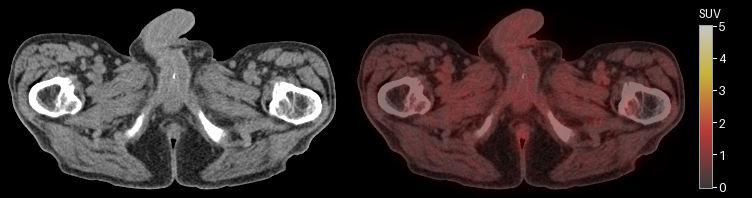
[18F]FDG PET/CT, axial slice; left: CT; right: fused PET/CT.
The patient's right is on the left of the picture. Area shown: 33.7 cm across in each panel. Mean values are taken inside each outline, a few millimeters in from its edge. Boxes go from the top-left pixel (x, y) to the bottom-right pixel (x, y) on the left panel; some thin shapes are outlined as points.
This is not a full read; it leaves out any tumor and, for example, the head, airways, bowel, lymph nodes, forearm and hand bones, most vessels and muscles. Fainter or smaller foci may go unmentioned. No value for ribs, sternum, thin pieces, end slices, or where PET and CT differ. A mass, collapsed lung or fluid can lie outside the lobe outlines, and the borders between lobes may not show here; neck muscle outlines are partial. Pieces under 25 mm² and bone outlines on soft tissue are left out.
The slice passes through the pelvis.
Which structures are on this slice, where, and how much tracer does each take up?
Outlined structures:
Left gluteus maximus: (206, 132) to (302, 179); SUVmean about 0.5
Right gluteus maximus: (45, 124) to (145, 177); SUVmean about 0.5
Left iliopsoas: (268, 81) to (276, 89)
Left inferior pubic (ischiopubic) ramus and ischium: outline (197, 110) (201, 110) (205, 119) (224, 133) (218, 142) (211, 139) (203, 128)
Right inferior pubic (ischiopubic) ramus and ischium: (128, 113) to (144, 135)
Left femur: (269, 82) to (322, 124); SUVmean about 0.4
Right femur: (29, 76) to (80, 116); SUVmean about 0.5